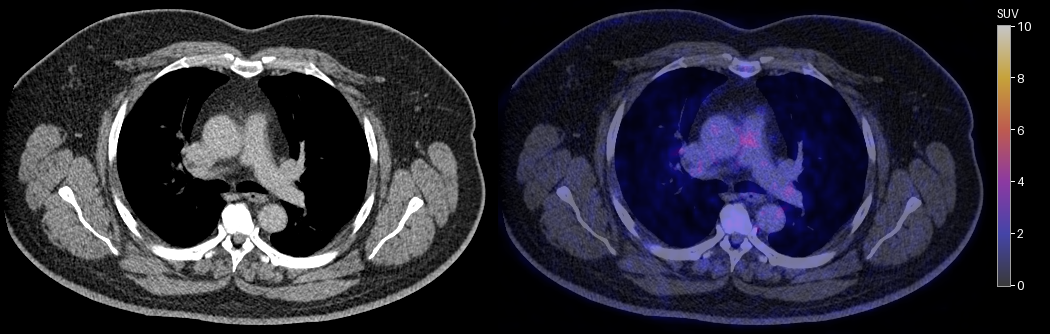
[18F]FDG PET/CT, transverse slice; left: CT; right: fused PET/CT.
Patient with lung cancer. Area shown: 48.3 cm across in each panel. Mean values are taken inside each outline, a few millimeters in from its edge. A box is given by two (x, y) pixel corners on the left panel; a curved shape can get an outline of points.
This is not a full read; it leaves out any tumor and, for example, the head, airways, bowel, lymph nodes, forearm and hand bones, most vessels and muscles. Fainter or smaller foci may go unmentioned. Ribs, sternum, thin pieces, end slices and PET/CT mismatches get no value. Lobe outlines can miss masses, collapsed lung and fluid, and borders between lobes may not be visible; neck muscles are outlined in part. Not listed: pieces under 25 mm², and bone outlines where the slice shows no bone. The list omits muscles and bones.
Chest.
| Structure | Location | Uptake |
|---|---|---|
| left lower lobe | (271, 203)-(345, 256) | SUVmean about 0.9 |
| right lower lobe | outline (218, 198) (225, 203) (217, 215) (216, 225) (202, 239) (183, 246) (164, 240) (196, 229) (214, 208) | - |
| left upper lobe | (260, 73)-(368, 222) | SUVmean about 0.8 |
| right upper lobe | (117, 69)-(227, 239) | SUVmean about 0.9 |
| aorta | (203, 115)-(240, 155) and (258, 204)-(287, 232) | SUVmean about 2.0 |
| pulmonary artery | (241, 115)-(302, 203) | SUVmean about 2.2 |